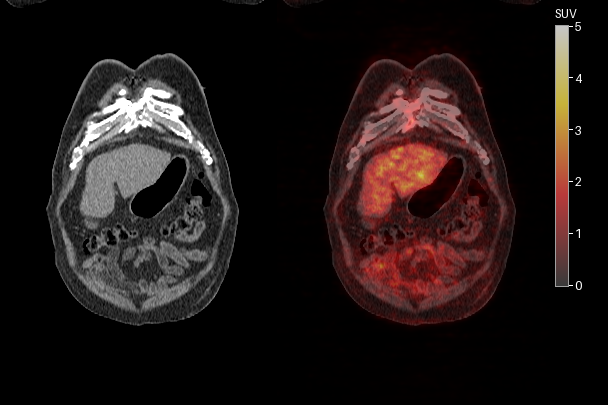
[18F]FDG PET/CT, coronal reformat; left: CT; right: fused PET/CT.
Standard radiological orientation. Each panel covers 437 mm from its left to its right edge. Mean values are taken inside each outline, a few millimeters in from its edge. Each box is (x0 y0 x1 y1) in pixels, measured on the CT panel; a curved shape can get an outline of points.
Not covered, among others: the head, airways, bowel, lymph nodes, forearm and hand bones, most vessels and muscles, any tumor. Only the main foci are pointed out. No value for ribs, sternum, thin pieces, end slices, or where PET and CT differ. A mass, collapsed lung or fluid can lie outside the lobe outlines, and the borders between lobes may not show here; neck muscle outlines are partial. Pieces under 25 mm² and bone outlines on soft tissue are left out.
The plane lies in the front part of the trunk.
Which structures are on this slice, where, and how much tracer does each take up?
The gallbladder is at (87 221 95 228). Liver, (79 144 170 216), SUVmean 2.0. Stomach (129 156 189 216): SUVmean 0.3, well below the liver. Sternum at (122 92 145 128).